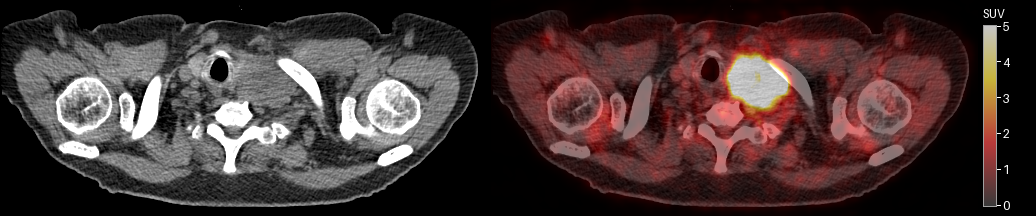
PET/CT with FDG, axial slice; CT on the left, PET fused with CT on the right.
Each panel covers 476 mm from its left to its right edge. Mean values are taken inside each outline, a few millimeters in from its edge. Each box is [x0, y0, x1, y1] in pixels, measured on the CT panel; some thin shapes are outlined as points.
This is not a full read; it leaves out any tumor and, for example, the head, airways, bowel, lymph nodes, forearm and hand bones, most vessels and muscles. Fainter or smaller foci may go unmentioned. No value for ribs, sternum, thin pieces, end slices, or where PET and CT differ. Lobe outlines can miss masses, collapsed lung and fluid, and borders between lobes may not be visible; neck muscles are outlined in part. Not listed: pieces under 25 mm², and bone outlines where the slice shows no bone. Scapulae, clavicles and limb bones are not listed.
Level of the lower cervical spine.
Structures:
- Left deep back muscles (part): [240, 142, 273, 168]; SUVmean 0.9
- Right deep back muscles (part): [194, 139, 223, 165]; SUVmean 0.6
- Vertebrae (parts of two levels): [213, 102, 251, 126] and [195, 113, 200, 120] and outline 209,125 218,128 229,141 235,141 245,131 255,134 238,147 232,162 232,172 224,170 226,150 217,138 207,132 and [192, 127, 200, 138] and [247, 127, 275, 144]; SUVmean 1.3
- Left rib: [271, 123, 288, 136]
An area of increased uptake lies at the level of the lower neck, left of the midline, in front of the spine, covering [235, 53, 298, 110]; peak above SUV 5, the top of the scale.